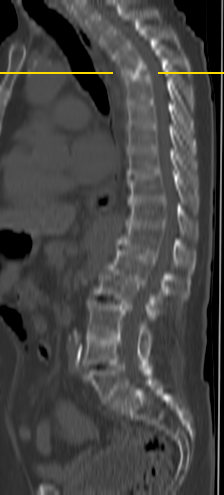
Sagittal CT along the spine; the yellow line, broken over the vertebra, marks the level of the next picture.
The slice is at T5.
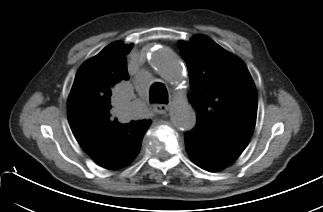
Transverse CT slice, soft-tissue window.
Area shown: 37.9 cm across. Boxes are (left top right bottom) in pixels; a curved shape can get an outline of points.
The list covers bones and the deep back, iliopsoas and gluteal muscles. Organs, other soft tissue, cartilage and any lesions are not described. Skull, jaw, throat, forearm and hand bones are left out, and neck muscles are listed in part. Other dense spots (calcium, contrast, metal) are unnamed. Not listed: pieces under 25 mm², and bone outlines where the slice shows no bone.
| Structure | Location |
|---|---|
| T5 vertebra | (149 126 177 153) and (148 158 178 173) |
| part of T6 | (168 158 175 162) |
| left 2nd rib | (217 42 232 51) |
| left 3rd rib | (248 66 260 85) |
| left 4th rib | (256 104 263 130) |
| left 5th rib | (238 145 253 164) |
| left 6th rib | outline 180,153 197,168 208,173 219,174 222,178 210,179 196,175 181,160 |
| right 2nd rib | (87 45 102 57) |
| right 3rd rib | (63 75 73 95) |
| right 4th rib | (63 122 78 152) |
| right 5th rib | (87 161 110 176) |
| right 6th rib | (133 152 148 171) |
| sternum | (132 27 184 41) |
| left scapula | outline 276,123 282,124 282,132 274,135 269,141 265,152 239,175 245,166 262,153 271,136 272,127 |
| right scapula | outline 43,125 51,128 53,138 66,157 94,175 88,177 76,164 67,160 59,152 56,143 50,137 43,135 41,130 |
| left deep back muscles | (168 168 193 183) |
| right deep back muscles | (135 167 160 182) |